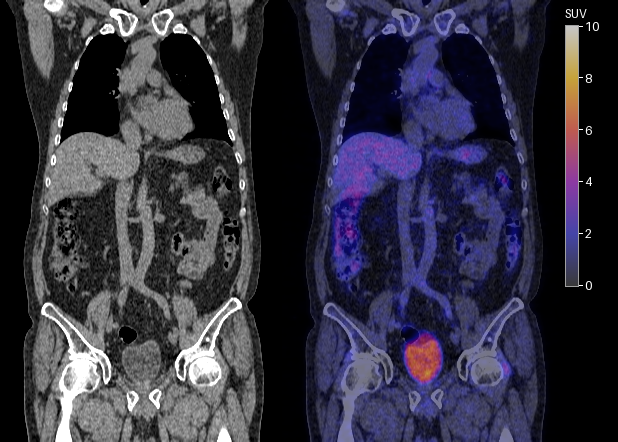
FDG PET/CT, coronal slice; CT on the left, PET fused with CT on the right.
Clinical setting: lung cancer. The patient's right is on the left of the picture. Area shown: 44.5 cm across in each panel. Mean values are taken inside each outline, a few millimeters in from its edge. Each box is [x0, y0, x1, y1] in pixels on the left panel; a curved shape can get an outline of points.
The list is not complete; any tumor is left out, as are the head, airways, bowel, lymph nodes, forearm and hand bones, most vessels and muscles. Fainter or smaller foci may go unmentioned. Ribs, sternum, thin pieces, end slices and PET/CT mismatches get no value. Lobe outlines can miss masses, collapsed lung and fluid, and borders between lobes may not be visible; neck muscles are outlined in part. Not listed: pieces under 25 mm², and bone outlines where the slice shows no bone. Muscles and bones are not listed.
The plane lies in the middle of the trunk.
Bladder, [122, 341, 160, 381], SUV up to 7.5 here. Liver [47, 133, 138, 205]: mean SUV 2.5. The lower lobe of the left lung is at [185, 129, 231, 145]. Lower lobe of the right lung, [60, 88, 118, 141], mean SUV 0.5. Middle lobe of the right lung, [81, 84, 118, 115], mean SUV 0.6. Upper lobe of the left lung [160, 34, 226, 132]: mean SUV 0.4. The upper lobe of the right lung is at [73, 34, 125, 87], mean SUV 0.4. Pancreas, [172, 172, 187, 190], mean SUV 1.1. Stomach with its contents, [160, 146, 204, 164], mean SUV 2.3. The left lobe of the thyroid is at [144, 0, 158, 16], mean SUV 1.0. The right lobe of the thyroid is at [128, 0, 143, 16], mean SUV 0.8. Heart muscle outline 167,97 180,97 184,99 188,107 192,126 182,138 161,139 155,134 171,135 172,133 178,133 185,126 185,118 180,107 171,102 164,102: mean SUV 1.4. Left atrium [136, 99, 162, 130]: mean SUV 1.1. Right atrium [122, 120, 138, 136]: mean SUV 0.9. Left ventricle, [155, 103, 184, 134], mean SUV 1.4. The aorta is at [136, 182, 154, 272] and [131, 47, 155, 85], mean SUV 1.4. Left iliac artery, outline 140,272 144,273 144,284 150,290 154,290 165,298 169,317 164,316 162,307 154,297 143,293 139,289 137,273 and [173, 326, 178, 336], mean SUV 1.6. The right iliac artery is at [118, 281, 129, 306] and [113, 322, 117, 327]. Left iliac vein at [167, 331, 176, 344]. Left common iliac vein: [130, 275, 137, 287]. Right iliac vein at [106, 317, 112, 332]. Right common iliac vein at [120, 273, 128, 284]. IVC [115, 165, 133, 272] and [122, 131, 140, 156]: mean SUV 1.2. Portal or splenic vein: [98, 170, 105, 175] and [169, 184, 173, 190]. Pulmonary artery, [146, 71, 160, 85], mean SUV 1.5.